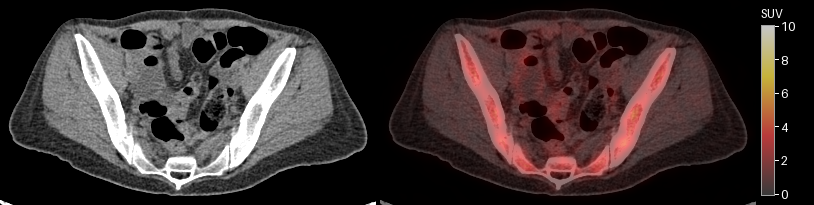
[18F]FDG PET/CT, transverse slice; CT on the left, PET fused with CT on the right.
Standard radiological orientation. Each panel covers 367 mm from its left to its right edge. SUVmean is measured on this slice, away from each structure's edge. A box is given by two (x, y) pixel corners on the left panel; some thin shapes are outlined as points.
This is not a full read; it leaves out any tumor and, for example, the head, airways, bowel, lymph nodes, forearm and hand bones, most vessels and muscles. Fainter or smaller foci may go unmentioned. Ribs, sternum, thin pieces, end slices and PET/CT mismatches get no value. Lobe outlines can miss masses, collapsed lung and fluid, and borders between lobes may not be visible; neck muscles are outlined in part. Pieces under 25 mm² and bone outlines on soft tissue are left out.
Pelvis.
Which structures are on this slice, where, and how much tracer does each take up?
Structures:
- Right iliac artery: (130, 63)-(138, 71)
- Left iliac vein: (232, 77)-(238, 87)
- Right iliac vein: (130, 72)-(138, 85)
- Left gluteus maximus: outline (307, 123) (317, 123) (317, 130) (247, 165) (261, 146); SUVmean 0.6
- Right gluteus maximus: outline (47, 112) (61, 115) (91, 132) (135, 171) (124, 170) (88, 145) (56, 130) (47, 121); SUVmean 0.6
- Left gluteus medius: (264, 54)-(328, 136); SUVmean 0.7
- Right gluteus medius: outline (58, 45) (63, 49) (69, 84) (103, 120) (105, 136) (96, 133) (80, 119) (58, 113) (47, 105) (44, 80) (50, 54); SUVmean 0.7
- Left gluteus minimus: outline (303, 52) (309, 58) (299, 85) (286, 101) (275, 105) (276, 97) (292, 73) (296, 57); SUVmean 0.7
- Right gluteus minimus: outline (66, 39) (74, 43) (78, 67) (94, 94) (95, 105) (84, 98) (70, 76) (64, 51); SUVmean 0.8
- Left iliopsoas: (233, 37)-(291, 93); SUVmean 0.8
- Right iliopsoas: (84, 31)-(129, 88); SUVmean 0.9
- Left hip bone: outline (287, 48) (294, 48) (295, 53) (285, 85) (269, 105) (248, 155) (237, 165) (230, 165) (230, 142) (238, 131) (241, 117) (273, 63); SUVmean 3.2
- Right hip bone: outline (76, 34) (88, 40) (117, 94) (123, 121) (132, 139) (129, 161) (113, 144) (101, 105) (84, 76); SUVmean 3.0
- Sacrum: outline (135, 145) (158, 169) (162, 169) (172, 157) (192, 157) (199, 169) (206, 168) (228, 146) (228, 167) (220, 175) (196, 176) (178, 188) (160, 173) (139, 170) (132, 161); SUVmean 3.0